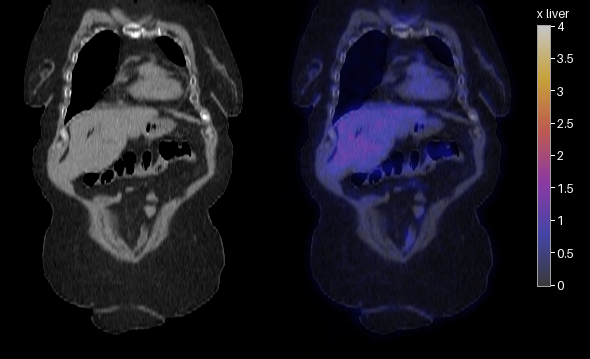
[18F]FDG PET/CT, coronal reformat; left: CT; right: fused PET/CT.
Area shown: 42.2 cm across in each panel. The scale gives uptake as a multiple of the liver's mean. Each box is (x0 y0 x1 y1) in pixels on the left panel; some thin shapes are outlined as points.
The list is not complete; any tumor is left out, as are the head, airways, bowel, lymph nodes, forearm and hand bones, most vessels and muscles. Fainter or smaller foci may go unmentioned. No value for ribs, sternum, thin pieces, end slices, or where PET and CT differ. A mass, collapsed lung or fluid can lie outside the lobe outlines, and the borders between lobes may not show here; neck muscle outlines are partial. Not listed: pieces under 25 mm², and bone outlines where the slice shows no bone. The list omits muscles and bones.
The plane lies in the front part of the trunk.
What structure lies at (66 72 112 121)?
Middle lobe of the right lung, about 0.2 x liver.
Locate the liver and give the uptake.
At (48 109 157 186); here 0.9 times the whole liver's mean.
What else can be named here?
Upper lobe of the right lung: (72 31 118 74); about 0.2 x liver
Stomach with its contents: (129 119 175 139); about 0.5 x liver
Right ventricle: (128 62 180 99); about 0.6 x liver
Upper lobe of the left lung: (158 37 184 65)